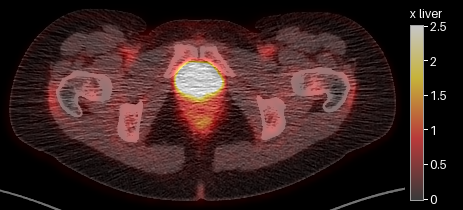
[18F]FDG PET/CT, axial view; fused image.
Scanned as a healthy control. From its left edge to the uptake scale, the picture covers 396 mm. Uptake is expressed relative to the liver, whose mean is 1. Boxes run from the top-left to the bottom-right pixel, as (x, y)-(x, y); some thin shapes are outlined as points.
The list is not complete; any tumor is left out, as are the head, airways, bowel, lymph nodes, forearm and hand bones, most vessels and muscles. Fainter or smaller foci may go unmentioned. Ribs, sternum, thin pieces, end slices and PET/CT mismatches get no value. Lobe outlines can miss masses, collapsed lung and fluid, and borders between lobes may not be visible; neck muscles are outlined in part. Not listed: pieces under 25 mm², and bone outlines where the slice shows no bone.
Pelvis.
The urinary bladder is at (185, 63)-(204, 75). The left gluteus maximus is at (217, 113)-(339, 169), mean uptake 0.2 times the liver's. Right gluteus maximus outline (60, 113) (72, 118) (91, 119) (123, 146) (177, 150) (179, 166) (173, 171) (151, 171) (115, 159) (67, 134) (58, 122): mean uptake 0.2 times the liver's. The left iliopsoas is at (280, 49)-(305, 65), mean uptake 0.2 times the liver's. The right iliopsoas is at (97, 50)-(120, 71), mean uptake 0.2 times the liver's. Left ischium (257, 96)-(285, 138): mean uptake 0.5 times the liver's. Left pubic bone (200, 46)-(234, 77): mean uptake 0.6 times the liver's. Right ischium, (118, 101)-(142, 142), mean uptake 0.5 times the liver's. Right pubic bone (164, 44)-(196, 77): mean uptake 0.6 times the liver's. Left femur, (290, 67)-(349, 112), mean uptake 0.3 times the liver's. The right femur is at (56, 71)-(113, 116), mean uptake 0.3 times the liver's.
Increased uptake in or close to the urinary bladder lies at (175, 62)-(221, 98); peak over 2.5 x liver, where the scale ends. The bladder's uptake reaches beyond its CT outline.